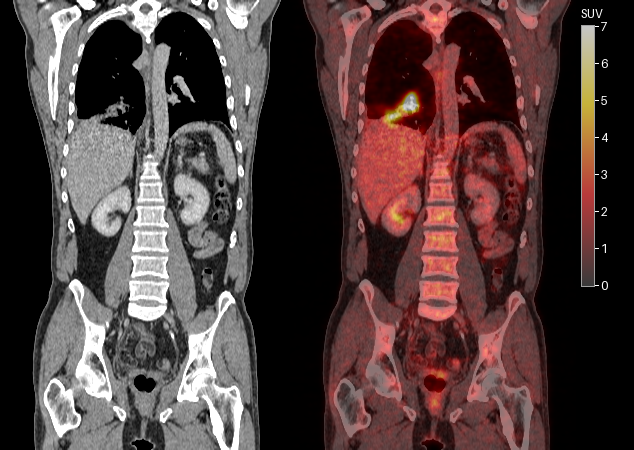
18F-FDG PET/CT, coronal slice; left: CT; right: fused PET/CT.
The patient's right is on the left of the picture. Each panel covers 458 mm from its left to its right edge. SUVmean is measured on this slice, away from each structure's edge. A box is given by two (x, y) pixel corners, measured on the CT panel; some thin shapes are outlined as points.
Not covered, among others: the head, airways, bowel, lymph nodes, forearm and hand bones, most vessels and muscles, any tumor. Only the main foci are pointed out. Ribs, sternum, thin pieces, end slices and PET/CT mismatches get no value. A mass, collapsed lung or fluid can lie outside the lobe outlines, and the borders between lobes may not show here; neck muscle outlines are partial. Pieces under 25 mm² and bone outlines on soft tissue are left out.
The plane lies in the back part of the trunk.
| Structure | Location | Uptake |
|---|---|---|
| left adrenal gland | (175, 161)-(180, 170) | - |
| right adrenal gland | (128, 169)-(132, 177) | - |
| left kidney | (174, 174)-(208, 224) | SUVmean 1.7 |
| right kidney | (91, 186)-(130, 235) | SUVmean 2.2 |
| liver | (67, 122)-(133, 224) | SUVmean 2.4 |
| left lower lobe | (168, 82)-(229, 136) and (166, 69)-(177, 93) | SUVmean 0.6 |
| right lower lobe | (75, 75)-(144, 132) | SUVmean 0.9 |
| left upper lobe | (155, 13)-(224, 95) | SUVmean 0.5 |
| right upper lobe | (75, 21)-(141, 93) | SUVmean 0.7 |
| pancreas | (191, 157)-(209, 173) | SUVmean 1.2 |
| spleen | outline (192, 122) (205, 122) (207, 126) (217, 127) (223, 133) (234, 157) (235, 179) (232, 183) (227, 181) (225, 177) (224, 167) (217, 155) (215, 142) (208, 130) (189, 130) (188, 132) (176, 134) (180, 127) | SUVmean 1.8 |
| stomach | (177, 137)-(186, 145) | - |
| aorta | (152, 45)-(169, 160) | SUVmean 1.6 |
| left iliac vein | (164, 313)-(174, 327) | - |
| portal and splenic vein | (197, 154)-(204, 156) | - |
| pulmonary artery | (174, 75)-(188, 91) | - |
| right deep back muscles | (123, 0)-(132, 1) | - |
| left gluteus medius | (221, 304)-(246, 381) | SUVmean 0.8 |
| right gluteus medius | (43, 291)-(75, 380) | SUVmean 0.9 |
| left gluteus minimus | (211, 328)-(230, 383) | SUVmean 1.0 |
| right gluteus minimus | outline (77, 322) (80, 322) (83, 328) (81, 355) (70, 374) (62, 378) (56, 378) (57, 375) (60, 375) (65, 370) (70, 357) (75, 340) | SUVmean 0.9 |
| left iliopsoas | outline (168, 212) (170, 212) (173, 219) (180, 245) (190, 270) (191, 282) (193, 283) (193, 303) (195, 304) (193, 316) (196, 317) (208, 306) (213, 304) (216, 306) (216, 314) (213, 320) (199, 333) (189, 333) (170, 295) (171, 276) (167, 267) (170, 249) (166, 241) (167, 232) (170, 228) (166, 218) | SUVmean 0.8 |
| right iliopsoas | outline (131, 212) (130, 231) (132, 232) (132, 245) (130, 246) (130, 269) (125, 290) (118, 301) (110, 304) (109, 316) (102, 323) (98, 323) (89, 318) (84, 308) (84, 292) (91, 292) (103, 306) (109, 305) (104, 291) (104, 283) (115, 249) (119, 243) (121, 232) | SUVmean 0.8 |
| left ilium and acetabulum | outline (224, 291) (229, 292) (234, 303) (230, 303) (226, 307) (216, 324) (210, 341) (210, 361) (212, 362) (215, 376) (213, 378) (199, 378) (193, 381) (191, 385) (198, 397) (195, 400) (188, 400) (187, 398) (178, 400) (178, 388) (189, 359) (189, 337) (192, 334) (199, 334) (206, 330) (213, 323) (218, 314) (219, 298) | SUVmean 1.4 |
| left inferior pubic (ischiopubic) ramus and ischium | (159, 407)-(170, 421) | - |
| right ilium and acetabulum | outline (72, 279) (79, 281) (83, 291) (81, 296) (83, 312) (91, 321) (103, 328) (100, 353) (102, 354) (102, 361) (110, 386) (111, 396) (108, 400) (105, 396) (96, 396) (88, 393) (86, 379) (78, 374) (76, 370) (84, 350) (86, 328) (73, 292) (68, 288) | SUVmean 1.2 |
| right inferior pubic (ischiopubic) ramus and ischium | (114, 407)-(125, 421) | - |
| sacrum | (128, 304)-(165, 320) | SUVmean 2.4 |
| left clavicle | (192, 0)-(201, 5) | - |
| right clavicle | (76, 0)-(94, 8) | SUVmean 0.8 |
| left femur | (191, 373)-(242, 449) | SUVmean 0.7 |
| right femur | (43, 373)-(91, 436) | SUVmean 0.6 |
| left humerus | (226, 0)-(257, 16) | SUVmean 0.3 |
| right humerus | (44, 2)-(49, 8) | - |
| left scapula | (225, 6)-(246, 29) and (208, 0)-(217, 8) and (245, 86)-(249, 104) | SUVmean 1.7 |
| right scapula | outline (71, 6) (78, 6) (80, 14) (77, 20) (73, 21) (64, 32) (61, 41) (56, 75) (57, 96) (53, 119) (49, 104) (48, 67) (49, 58) (56, 48) (56, 39) (51, 15) (62, 7) and (38, 0)-(47, 3) | SUVmean 1.2 |
| vertebrae (parts of 9 levels) | (131, 0)-(160, 6) and (122, 6)-(158, 27) and (141, 30)-(152, 40) and (141, 163)-(158, 177) and (137, 182)-(163, 200) and (133, 206)-(167, 226) and (131, 231)-(167, 250) and (131, 255)-(167, 276) and (129, 281)-(167, 303) | SUVmean 2.7 |
| right ribs | outline (119, 6) (124, 9) (124, 14) (110, 16) (100, 21) (90, 31) (87, 31) (89, 26) (96, 21) (98, 17) (102, 17) (105, 13) and (78, 45)-(83, 55) and (72, 64)-(76, 74) and (70, 82)-(73, 95) and (68, 103)-(73, 113) and (68, 120)-(72, 132) and (64, 144)-(67, 155) and (61, 167)-(65, 177) and (62, 191)-(66, 201) and (68, 219)-(73, 231) | - |
| left ribs | (158, 9)-(168, 16) and (199, 19)-(210, 29) and (213, 39)-(219, 48) and (220, 56)-(224, 65) and (225, 77)-(229, 87) and (227, 97)-(232, 110) and (230, 116)-(235, 128) and (236, 141)-(240, 153) and (238, 165)-(242, 175) and (237, 199)-(240, 209) and (230, 231)-(235, 245) | - |
Increased uptake in or close to the right kidney lies at (103, 212)-(112, 222); peak SUV 4.8 in this picture.
Increased uptake in the right lung field, in or next to the right lower lobe covers (93, 92)-(129, 126) (peak above SUV 7, the top of the scale).